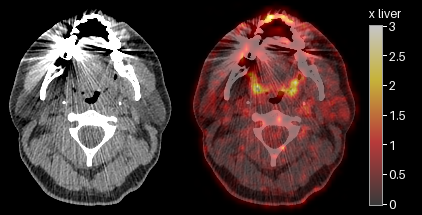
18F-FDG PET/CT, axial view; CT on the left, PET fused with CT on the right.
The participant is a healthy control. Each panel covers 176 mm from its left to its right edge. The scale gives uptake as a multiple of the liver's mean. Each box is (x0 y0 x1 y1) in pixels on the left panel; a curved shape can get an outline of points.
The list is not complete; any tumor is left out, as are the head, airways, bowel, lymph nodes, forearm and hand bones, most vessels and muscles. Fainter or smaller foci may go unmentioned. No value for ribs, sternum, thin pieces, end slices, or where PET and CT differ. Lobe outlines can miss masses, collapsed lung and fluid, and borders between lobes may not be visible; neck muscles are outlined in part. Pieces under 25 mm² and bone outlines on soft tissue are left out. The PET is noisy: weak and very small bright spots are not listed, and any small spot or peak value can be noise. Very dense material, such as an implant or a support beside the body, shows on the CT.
Level of the upper cervical spine.
[{"structure": "cervical vertebra", "location": "outline 90,109 109,119 114,117 116,127 92,156 91,165 87,165 84,149 69,130 70,126 76,128 80,122 77,119 70,121 67,117", "uptake": "mean uptake 0.7 times the liver's"}]
There is a focus of increased uptake at the level of the upper neck, right of the midline, in front of the spine (peak uptake 2.8 times the liver's mean), at (64 72 84 94). A focus of increased uptake lies at the level of the upper neck, left of the midline, in front of the spine, at (94 74 119 96); peak uptake 2.8 times the liver's mean. There is a focus of increased uptake at the level of the upper neck, over 4 cm in front of the spine, near the midline (peak uptake 2.7 times the liver's mean), at (78 14 109 23).